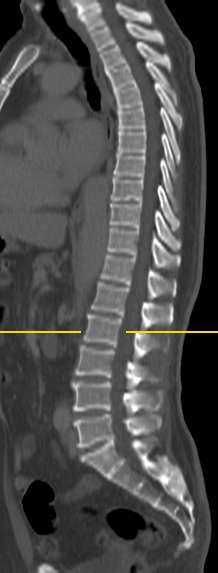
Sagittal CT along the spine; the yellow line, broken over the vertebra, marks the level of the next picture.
The line crosses the L2 vertebral body.
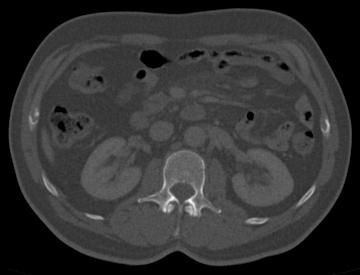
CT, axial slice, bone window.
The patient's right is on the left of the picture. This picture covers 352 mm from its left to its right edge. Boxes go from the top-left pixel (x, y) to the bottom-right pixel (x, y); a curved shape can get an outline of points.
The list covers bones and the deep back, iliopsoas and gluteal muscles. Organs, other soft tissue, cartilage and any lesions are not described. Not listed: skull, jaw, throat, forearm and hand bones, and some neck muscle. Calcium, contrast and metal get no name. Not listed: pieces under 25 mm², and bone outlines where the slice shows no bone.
[{"structure": "part of L1", "location": "(186, 205) to (192, 213) and (168, 203) to (173, 210)"}, {"structure": "L2 vertebra", "location": "outline (182, 150) (198, 154) (204, 162) (202, 195) (219, 212) (202, 207) (199, 210) (201, 215) (194, 215) (194, 206) (183, 202) (196, 191) (185, 181) (174, 182) (168, 188) (178, 199) (181, 209) (176, 201) (169, 201) (165, 210) (152, 199) (139, 201) (162, 189) (166, 159)"}, {"structure": "left 10th rib", "location": "(322, 116) to (329, 136)"}, {"structure": "left 11th rib", "location": "(297, 183) to (315, 205)"}, {"structure": "left 12th rib", "location": "(246, 217) to (269, 222)"}, {"structure": "right 10th rib", "location": "(29, 110) to (38, 129)"}, {"structure": "right 11th rib", "location": "(42, 173) to (56, 195)"}, {"structure": "right 12th rib", "location": "(85, 213) to (102, 218)"}, {"structure": "left deep back muscles", "location": "(185, 211) to (245, 246)"}, {"structure": "right deep back muscles", "location": "(113, 205) to (173, 242)"}, {"structure": "left psoas", "location": "(209, 159) to (224, 196)"}, {"structure": "right psoas", "location": "(142, 159) to (159, 190)"}]